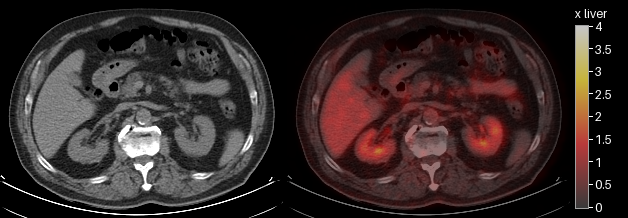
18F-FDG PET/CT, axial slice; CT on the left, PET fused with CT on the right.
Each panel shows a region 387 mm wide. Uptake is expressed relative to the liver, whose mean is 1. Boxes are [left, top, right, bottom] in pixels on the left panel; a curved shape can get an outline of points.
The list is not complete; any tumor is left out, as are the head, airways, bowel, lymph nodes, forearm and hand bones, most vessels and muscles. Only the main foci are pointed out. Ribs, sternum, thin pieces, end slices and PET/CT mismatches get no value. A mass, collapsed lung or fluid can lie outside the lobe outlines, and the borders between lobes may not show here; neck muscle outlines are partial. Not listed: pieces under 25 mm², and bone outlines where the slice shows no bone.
Abdominal level.
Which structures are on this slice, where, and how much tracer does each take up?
[{"structure": "gallbladder", "location": "[67, 73, 80, 85]"}, {"structure": "left kidney", "location": "[174, 115, 214, 155]", "uptake": "mean uptake 1.2 times the liver's"}, {"structure": "right kidney", "location": "[67, 129, 108, 163]", "uptake": "mean uptake 1.3 times the liver's"}, {"structure": "liver", "location": "[33, 50, 94, 157]", "uptake": "here 1.0 times the whole liver's mean"}, {"structure": "pancreas", "location": "[122, 72, 140, 96] and [159, 76, 177, 97] and [179, 103, 189, 107]"}, {"structure": "spleen", "location": "[219, 130, 244, 165]"}, {"structure": "stomach", "location": "[99, 60, 135, 78]", "uptake": "mean uptake 0.4 times the liver's"}, {"structure": "aorta", "location": "[136, 108, 150, 123]", "uptake": "mean uptake 0.7 times the liver's"}, {"structure": "inferior vena cava", "location": "[116, 102, 129, 110]"}, {"structure": "portal and splenic vein", "location": "[134, 80, 143, 88]"}, {"structure": "left deep back muscles", "location": "[149, 168, 196, 194]", "uptake": "mean uptake 0.3 times the liver's"}, {"structure": "right deep back muscles", "location": "[88, 172, 140, 197]", "uptake": "mean uptake 0.3 times the liver's"}, {"structure": "left psoas", "location": "[162, 139, 166, 154]"}, {"structure": "right psoas", "location": "[114, 144, 124, 160]"}, {"structure": "vertebrae (parts of two levels)", "location": "[119, 126, 129, 137] and [133, 127, 159, 132] and [126, 143, 158, 157] and outline 150,162 152,166 147,170 145,175 145,181 149,187 148,189 145,189 143,187 143,174 139,169 136,168 135,165 144,166"}, {"structure": "right ribs", "location": "[25, 98, 31, 112] and [37, 155, 54, 171] and [90, 177, 106, 182]"}, {"structure": "left ribs", "location": "[251, 91, 256, 103] and [242, 135, 252, 152] and [193, 173, 212, 178]"}]
Increased uptake in or close to the right kidney lies at [89, 149, 93, 152]; peak uptake 2.2 times the liver's mean.